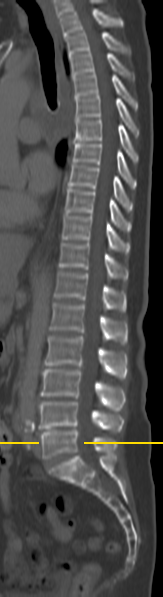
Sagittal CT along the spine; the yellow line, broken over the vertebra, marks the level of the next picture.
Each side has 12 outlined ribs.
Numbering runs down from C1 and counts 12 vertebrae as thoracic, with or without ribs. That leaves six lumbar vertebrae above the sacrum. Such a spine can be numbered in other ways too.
Level: L6.
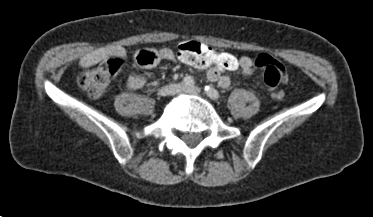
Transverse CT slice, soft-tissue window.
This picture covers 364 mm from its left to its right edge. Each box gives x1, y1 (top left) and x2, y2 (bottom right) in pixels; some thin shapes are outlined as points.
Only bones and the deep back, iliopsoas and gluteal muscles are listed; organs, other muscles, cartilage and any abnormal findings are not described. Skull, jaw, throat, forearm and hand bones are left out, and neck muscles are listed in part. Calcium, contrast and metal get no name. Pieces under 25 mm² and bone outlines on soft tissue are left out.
L6 at outline 179,96 200,97 211,105 224,125 238,131 238,135 221,139 214,147 204,145 192,162 191,172 186,170 187,157 183,151 174,145 167,147 166,135 146,133 147,126 157,122 167,106. Left iliac bone: outline 323,93 325,99 315,110 293,116 272,129 252,168 244,158 244,146 253,129. Right iliac bone at outline 44,80 125,131 132,149 125,164 118,161 109,137 94,121 75,108 50,98. Left paraspinal muscles: x1=196 y1=153 x2=243 y2=184. The right paraspinal muscles are at x1=132 y1=148 x2=183 y2=182. Left gluteus medius at x1=267 y1=120 x2=303 y2=145. Right gluteus medius: outline 61,106 75,109 88,117 105,133 108,141 102,142 70,121 62,115. Left psoas muscle at x1=227 y1=89 x2=257 y2=116. Right psoas muscle: x1=115 y1=93 x2=152 y2=115.